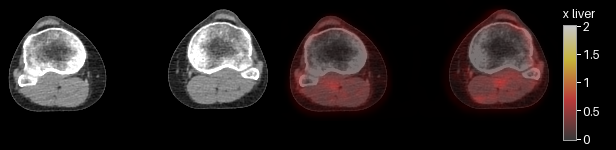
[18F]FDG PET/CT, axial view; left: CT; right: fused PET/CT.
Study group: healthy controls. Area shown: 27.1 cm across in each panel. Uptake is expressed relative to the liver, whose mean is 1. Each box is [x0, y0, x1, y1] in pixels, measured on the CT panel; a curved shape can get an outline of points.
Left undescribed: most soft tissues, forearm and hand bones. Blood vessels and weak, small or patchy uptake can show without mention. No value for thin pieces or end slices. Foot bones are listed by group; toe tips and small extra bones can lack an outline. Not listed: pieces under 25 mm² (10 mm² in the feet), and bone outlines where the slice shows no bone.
Level of the knees.
Left fibula at [239, 64, 258, 78]. Right fibula: [18, 72, 39, 86]. Left tibia [188, 22, 251, 73]: mean uptake 0.1 times the liver's. Right tibia [23, 28, 85, 77]: mean uptake 0.1 times the liver's.